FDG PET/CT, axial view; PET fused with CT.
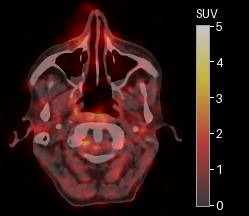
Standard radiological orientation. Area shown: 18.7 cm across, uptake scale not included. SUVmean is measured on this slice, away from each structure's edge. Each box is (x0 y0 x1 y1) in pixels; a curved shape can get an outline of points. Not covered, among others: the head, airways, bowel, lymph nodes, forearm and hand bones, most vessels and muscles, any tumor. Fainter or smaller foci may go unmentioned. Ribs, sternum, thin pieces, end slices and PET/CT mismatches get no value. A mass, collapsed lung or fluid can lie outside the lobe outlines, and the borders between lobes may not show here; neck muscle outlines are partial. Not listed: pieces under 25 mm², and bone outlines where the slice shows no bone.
Level of the upper cervical spine.
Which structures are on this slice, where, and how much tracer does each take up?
Cervical vertebrae (parts of two levels): (70 122 123 147) and (94 130 101 141) and (85 155 110 163)